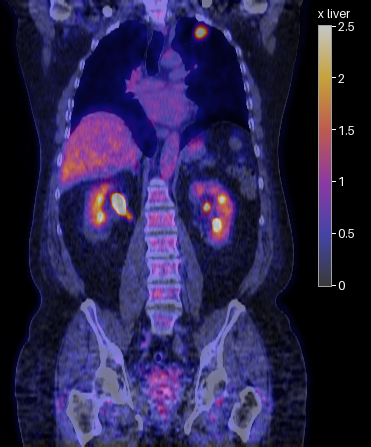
FDG PET/CT, coronal reformat; fused image.
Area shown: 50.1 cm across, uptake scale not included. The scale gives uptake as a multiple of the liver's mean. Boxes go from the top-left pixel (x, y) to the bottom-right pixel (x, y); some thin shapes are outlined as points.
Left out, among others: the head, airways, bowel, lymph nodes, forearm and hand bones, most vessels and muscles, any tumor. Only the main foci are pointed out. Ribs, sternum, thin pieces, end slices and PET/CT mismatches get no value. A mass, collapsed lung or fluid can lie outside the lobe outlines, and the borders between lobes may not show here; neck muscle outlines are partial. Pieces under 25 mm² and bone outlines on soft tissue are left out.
The plane lies in the middle of the trunk.
On this slice:
Right adrenal gland: (127, 166) to (134, 174)
Left kidney: (188, 181) to (231, 249); mean uptake 1.4 times the liver's
Right kidney: (84, 184) to (118, 243); mean uptake 0.9 times the liver's
Liver: (59, 113) to (140, 193); mean uptake on this slice 1.1 times the whole liver's mean
Left lower lobe: (180, 81) to (247, 146); mean uptake 0.2 times the liver's
Right lower lobe: outline (78, 94) (101, 94) (102, 97) (112, 97) (113, 100) (123, 100) (124, 103) (129, 103) (130, 100) (137, 100) (143, 115) (146, 116) (146, 121) (149, 122) (154, 131) (154, 149) (151, 155) (147, 155) (141, 149) (134, 137) (134, 131) (129, 124) (125, 124) (125, 119) (121, 115) (117, 115) (116, 112) (106, 112) (105, 108) (95, 108) (94, 112) (86, 112) (85, 115) (81, 115) (77, 119) (77, 124) (71, 127) (75, 97); mean uptake 0.4 times the liver's
Right middle lobe: (76, 84) to (130, 102)
Left upper lobe: (172, 19) to (241, 99); mean uptake 0.2 times the liver's
Right upper lobe: (78, 22) to (144, 90); mean uptake 0.2 times the liver's
Pancreas: (202, 159) to (213, 168)
Spleen: (229, 138) to (241, 149) and (239, 159) to (243, 162)
Stomach: (182, 144) to (206, 162); mean uptake 0.7 times the liver's
Left atrium: (143, 91) to (184, 121); mean uptake 0.8 times the liver's
Aorta: (160, 131) to (179, 180) and (161, 53) to (181, 65); mean uptake 0.7 times the liver's
Left iliac vein: (174, 325) to (182, 333)
Right iliac vein: (145, 331) to (146, 337)
Portal and splenic vein: (199, 163) to (203, 165)
Pulmonary artery: (130, 78) to (161, 90) and (169, 69) to (184, 80); mean uptake 0.7 times the liver's
Left gluteus medius: (235, 313) to (265, 390); mean uptake 0.3 times the liver's
Right gluteus medius: (56, 313) to (85, 396); mean uptake 0.4 times the liver's
Left gluteus minimus: (222, 338) to (242, 383); mean uptake 0.4 times the liver's
Right gluteus minimus: (76, 328) to (99, 390); mean uptake 0.4 times the liver's
Left psoas: (177, 219) to (201, 315); mean uptake 0.3 times the liver's
Left iliopsoas: (194, 313) to (225, 349); mean uptake 0.3 times the liver's
Right iliopsoas: (97, 219) to (145, 349); mean uptake 0.3 times the liver's
Left ilium, acetabulum and ischium: outline (232, 300) (237, 300) (244, 308) (243, 312) (239, 313) (236, 321) (227, 331) (223, 341) (221, 365) (226, 372) (226, 377) (224, 380) (218, 380) (217, 383) (213, 384) (214, 399) (211, 405) (195, 416) (191, 422) (189, 433) (185, 433) (183, 419) (192, 415) (196, 405) (196, 381) (199, 374) (202, 350) (218, 337) (219, 331) (226, 321) (229, 303); mean uptake 0.3 times the liver's
Right ilium and acetabulum: outline (86, 300) (92, 300) (94, 303) (95, 315) (100, 327) (121, 353) (132, 405) (129, 405) (128, 402) (114, 402) (117, 384) (113, 380) (109, 380) (108, 377) (98, 377) (96, 374) (97, 369) (100, 368) (100, 350) (95, 331) (87, 321) (81, 308) (81, 303) (85, 303); mean uptake 0.3 times the liver's
Right inferior pubic (ischiopubic) ramus: (136, 416) to (142, 430)
Left clavicle: (203, 0) to (210, 8)
Right clavicle: (103, 6) to (110, 15)
Left femur: (229, 388) to (260, 443) and (208, 378) to (228, 396); mean uptake 0.2 times the liver's
Right femur: (67, 375) to (118, 446); mean uptake 0.2 times the liver's
Left humerus: (244, 0) to (266, 12); mean uptake 0.1 times the liver's
Right humerus: (50, 0) to (70, 21); mean uptake 0.2 times the liver's
Vertebrae (parts of 9 levels): (135, 0) to (168, 8) and (150, 9) to (165, 21) and (151, 178) to (162, 183) and (146, 188) to (173, 208) and (144, 209) to (176, 230) and (145, 234) to (178, 255) and (147, 259) to (179, 280) and (147, 284) to (180, 305) and (148, 309) to (179, 333); mean uptake 0.8 times the liver's
Right ribs: (107, 22) to (118, 33) and (91, 41) to (97, 49) and (80, 59) to (83, 68) and (75, 78) to (78, 87) and (68, 100) to (72, 108) and (66, 113) to (70, 121) and (65, 128) to (69, 137) and (57, 153) to (61, 165) and (56, 191) to (58, 199) and (57, 228) to (60, 233)
Left ribs: (196, 16) to (210, 24) and (224, 31) to (231, 40) and (236, 47) to (240, 55) and (240, 63) to (245, 74) and (244, 84) to (248, 90) and (247, 100) to (251, 108) and (248, 119) to (253, 130) and (254, 144) to (258, 155) and (259, 178) to (262, 190) and (259, 216) to (263, 224)
On PET there is increased uptake at (204, 203) to (209, 208), (212, 219) to (220, 230) and (218, 197) to (225, 202), in or next to the left kidney (brightest of these: peak above 2.5 times the liver's mean, the top of the scale). Increased uptake in or close to the right kidney lies at (97, 194) to (102, 205), (97, 213) to (103, 221) and (111, 194) to (129, 218); highest among them: peak above 2.5 times the liver's mean, the top of the scale.
A focus of increased uptake lies in the left lung field, in or next to the left upper lobe, at (194, 25) to (206, 37); peak above 2.5 times the liver's mean, the top of the scale.